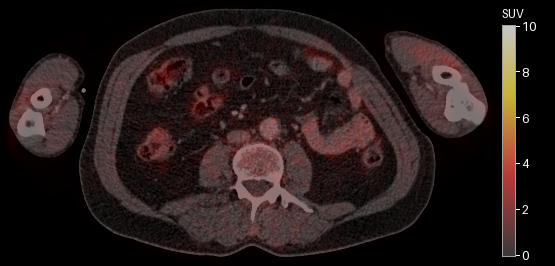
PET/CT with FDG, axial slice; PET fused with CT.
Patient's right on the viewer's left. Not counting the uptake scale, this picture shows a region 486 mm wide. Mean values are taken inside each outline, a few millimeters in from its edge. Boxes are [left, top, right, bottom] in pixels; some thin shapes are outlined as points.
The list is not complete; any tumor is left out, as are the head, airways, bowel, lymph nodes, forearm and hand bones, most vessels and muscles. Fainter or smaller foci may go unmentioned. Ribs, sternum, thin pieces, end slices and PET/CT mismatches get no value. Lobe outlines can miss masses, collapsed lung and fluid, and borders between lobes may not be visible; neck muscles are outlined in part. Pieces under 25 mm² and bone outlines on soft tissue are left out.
Abdominal level.
On this slice:
Aorta: [259, 117, 278, 138]; SUVmean 1.2
Inferior vena cava: [227, 130, 249, 141]
Left deep back muscles: [257, 207, 326, 243]; SUVmean 0.6
Right deep back muscles: [182, 201, 249, 243]; SUVmean 0.5
Left psoas: [283, 144, 310, 193]; SUVmean 0.7
Right psoas: [200, 145, 229, 186]; SUVmean 0.8
Vertebra: outline 253,144 267,145 278,151 282,161 278,186 310,210 292,200 283,206 282,194 279,193 273,201 267,198 260,201 251,218 253,202 246,197 240,198 234,187 239,176 234,172 233,159 240,148; SUVmean 1.2